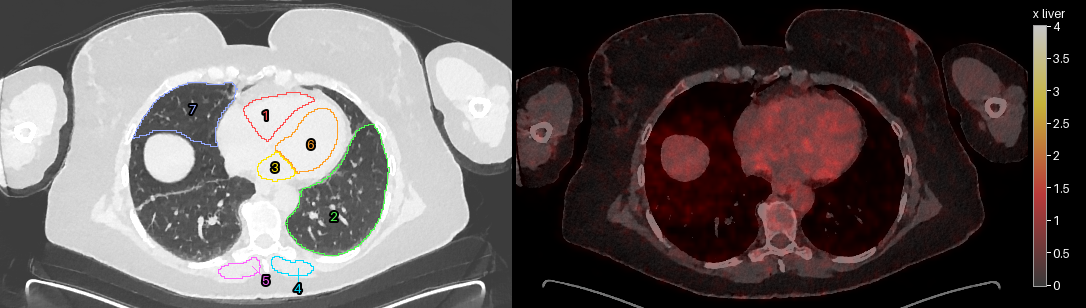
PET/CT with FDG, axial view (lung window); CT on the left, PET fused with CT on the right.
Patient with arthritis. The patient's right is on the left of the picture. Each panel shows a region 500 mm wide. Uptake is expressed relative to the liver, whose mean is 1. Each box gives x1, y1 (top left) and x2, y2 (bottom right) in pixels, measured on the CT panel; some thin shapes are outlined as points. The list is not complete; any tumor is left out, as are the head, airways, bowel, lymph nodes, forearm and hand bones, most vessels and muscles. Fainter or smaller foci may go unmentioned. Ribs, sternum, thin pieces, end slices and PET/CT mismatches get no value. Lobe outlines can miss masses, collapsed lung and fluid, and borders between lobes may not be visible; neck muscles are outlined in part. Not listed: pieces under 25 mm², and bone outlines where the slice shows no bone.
Lower chest and upper abdomen.
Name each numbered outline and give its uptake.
1: right ventricle, mean uptake 0.8 times the liver's
2: left lower lobe, mean uptake 0.2 times the liver's
3: left atrium, mean uptake 0.6 times the liver's
4: left deep back muscles, mean uptake 0.2 times the liver's
5: right deep back muscles, mean uptake 0.2 times the liver's
6: left ventricle, mean uptake 0.9 times the liver's
7: right middle lobe, mean uptake 0.2 times the liver's
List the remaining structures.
Liver: x1=144 y1=133 x2=194 y2=183; mean uptake on this slice 0.8 times the whole liver's mean
Right lower lobe: x1=129 y1=136 x2=254 y2=261; mean uptake 0.4 times the liver's
Left upper lobe: outline 315,85 346,96 372,123 351,129 344,108
Myocardium: outline 315,100 327,100 340,109 347,126 347,139 336,164 325,175 301,179 297,174 319,168 337,144 338,120 334,112 327,107 314,108 302,117 290,135 284,136 274,147 271,139 295,111; mean uptake 0.7 times the liver's
Right atrium: x1=217 y1=108 x2=267 y2=170; mean uptake 0.7 times the liver's
Aorta: x1=275 y1=185 x2=298 y2=210; mean uptake 0.8 times the liver's
Inferior vena cava: x1=226 y1=162 x2=241 y2=173
Left humerus: x1=470 y1=96 x2=492 y2=117; mean uptake 0.3 times the liver's
Right humerus: x1=14 y1=121 x2=36 y2=143; mean uptake 0.3 times the liver's
Vertebrae (parts of two levels): x1=241 y1=201 x2=281 y2=239 and x1=235 y1=244 x2=295 y2=261 and x1=264 y1=262 x2=269 y2=272; mean uptake 0.7 times the liver's
Right ribs: x1=154 y1=83 x2=170 y2=95 and x1=126 y1=125 x2=134 y2=144 and x1=121 y1=165 x2=128 y2=185 and x1=131 y1=211 x2=153 y2=247 and x1=189 y1=257 x2=226 y2=267
Left ribs: x1=332 y1=85 x2=359 y2=102 and x1=375 y1=122 x2=385 y2=136 and x1=389 y1=156 x2=394 y2=175 and x1=381 y1=194 x2=390 y2=221 and x1=314 y1=248 x2=359 y2=262